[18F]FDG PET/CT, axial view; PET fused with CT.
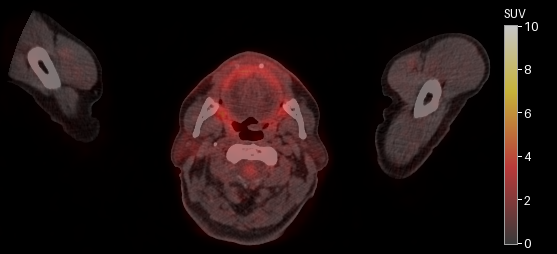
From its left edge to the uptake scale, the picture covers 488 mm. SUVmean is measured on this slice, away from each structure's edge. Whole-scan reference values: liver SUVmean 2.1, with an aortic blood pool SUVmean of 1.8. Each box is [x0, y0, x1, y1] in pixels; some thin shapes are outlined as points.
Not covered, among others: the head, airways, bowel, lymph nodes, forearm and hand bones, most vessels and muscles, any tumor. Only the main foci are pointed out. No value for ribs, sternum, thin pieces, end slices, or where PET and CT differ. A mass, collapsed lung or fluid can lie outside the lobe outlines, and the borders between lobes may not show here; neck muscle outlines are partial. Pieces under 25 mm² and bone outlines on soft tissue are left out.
Level of the upper cervical spine.
[{"structure": "left humerus", "location": "[414, 78, 440, 118]", "uptake": "SUVmean 0.4"}, {"structure": "right humerus", "location": "[28, 46, 60, 89]", "uptake": "SUVmean 0.5"}, {"structure": "cervical vertebra", "location": "[227, 144, 275, 163]", "uptake": "SUVmean 1.8"}]
Focal uptake at the level of the upper neck, right of the midline, in front of the spine, at [216, 106, 234, 130]: peak SUV 4.3 in this picture. Focal uptake at the level of the upper neck, over 4 cm in front of the spine, near the midline, at [223, 65, 277, 86]: peak SUV 4.0 in this picture. There is a focus of increased uptake at the level of the upper neck, left of the midline, in front of the spine (peak SUV 3.7 in this picture), at [277, 100, 286, 115].